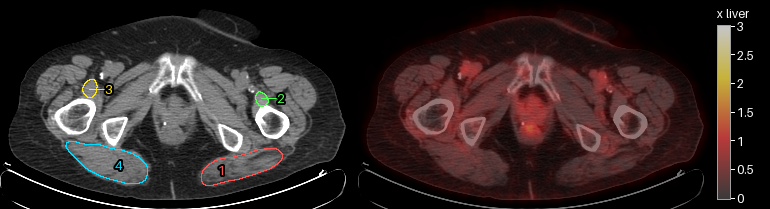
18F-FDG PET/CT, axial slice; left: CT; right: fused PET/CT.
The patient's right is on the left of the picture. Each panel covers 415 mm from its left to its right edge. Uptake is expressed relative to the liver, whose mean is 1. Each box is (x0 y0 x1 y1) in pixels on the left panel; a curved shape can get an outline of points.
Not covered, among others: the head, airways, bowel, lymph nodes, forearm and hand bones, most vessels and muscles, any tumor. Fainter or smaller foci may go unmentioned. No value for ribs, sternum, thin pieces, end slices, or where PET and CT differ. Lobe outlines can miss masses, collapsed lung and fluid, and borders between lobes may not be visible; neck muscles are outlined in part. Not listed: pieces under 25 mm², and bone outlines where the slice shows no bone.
Pelvis.
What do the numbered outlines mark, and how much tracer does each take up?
1: left gluteus maximus, mean uptake 0.3 times the liver's
2: left iliopsoas
3: right iliopsoas, mean uptake 0.5 times the liver's
4: right gluteus maximus, mean uptake 0.3 times the liver's
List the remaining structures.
Right femoral vein: (112 64 119 71)
Left pubic bone: (176 58 202 104); mean uptake 0.4 times the liver's
Left ischium: (216 122 242 151); mean uptake 0.3 times the liver's
Right pubic bone: (149 56 175 94); mean uptake 0.6 times the liver's
Right ischium: (102 117 126 146); mean uptake 0.4 times the liver's
Left femur: (256 105 289 138); mean uptake 0.3 times the liver's
Right femur: (53 98 95 134); mean uptake 0.3 times the liver's